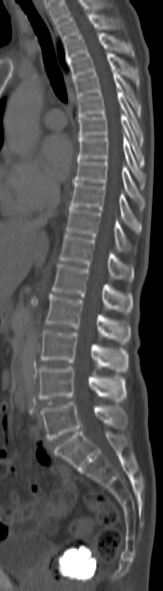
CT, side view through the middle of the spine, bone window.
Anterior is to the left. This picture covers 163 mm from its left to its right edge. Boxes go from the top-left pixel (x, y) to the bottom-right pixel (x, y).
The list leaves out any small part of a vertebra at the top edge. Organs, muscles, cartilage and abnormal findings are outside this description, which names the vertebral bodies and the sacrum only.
T1: (51, 5) to (67, 19). T2 at (59, 20) to (77, 37). T3 at (64, 39) to (86, 57). The T4 vertebra is at (70, 57) to (92, 74). T5 at (75, 76) to (98, 95). T6: (79, 96) to (103, 113). T7 at (79, 117) to (107, 134). T8: (79, 139) to (107, 158). T9: (78, 162) to (107, 182). T10 at (72, 186) to (103, 206). T11: (67, 210) to (100, 233). T12: (61, 237) to (94, 262). L1: (54, 265) to (87, 293). L2: (46, 297) to (81, 324). L3 at (42, 330) to (77, 360). L4: (40, 369) to (73, 398). The L5 vertebra is at (42, 403) to (79, 437). The sacrum and coccyx are at (54, 429) to (142, 578).